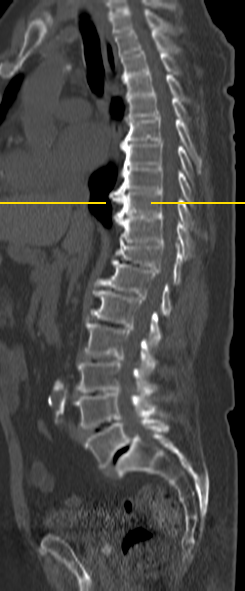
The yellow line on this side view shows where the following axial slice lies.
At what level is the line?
Level: T9.
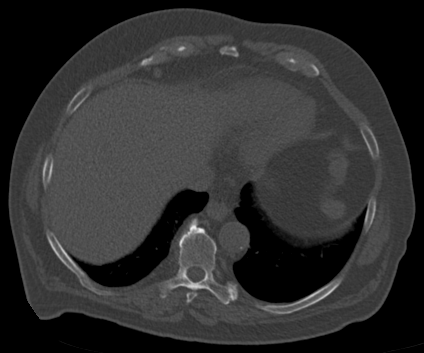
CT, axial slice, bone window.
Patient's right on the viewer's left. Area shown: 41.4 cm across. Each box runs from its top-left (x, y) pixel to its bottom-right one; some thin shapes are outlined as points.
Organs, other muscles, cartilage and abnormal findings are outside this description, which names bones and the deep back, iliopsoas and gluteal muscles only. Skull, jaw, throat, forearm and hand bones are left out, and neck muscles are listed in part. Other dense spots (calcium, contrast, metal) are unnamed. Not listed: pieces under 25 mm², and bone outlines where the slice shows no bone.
[{"structure": "part of T8", "location": "(187, 291) to (196, 301)"}, {"structure": "T9 vertebra", "location": "outline (193, 219) (197, 219) (197, 225) (205, 229) (216, 243) (211, 273) (212, 279) (229, 291) (226, 304) (205, 287) (178, 285) (167, 291) (163, 298) (160, 296) (158, 285) (176, 276) (180, 270) (181, 235)"}, {"structure": "left 7th rib", "location": "(361, 126) to (379, 159)"}, {"structure": "left 8th rib", "location": "(364, 199) to (374, 231)"}, {"structure": "left 9th rib", "location": "outline (338, 279) (339, 284) (328, 295) (289, 313) (275, 313) (257, 307) (299, 302) and (226, 284) to (238, 300)"}, {"structure": "right 7th rib", "location": "(66, 89) to (89, 113)"}, {"structure": "right 8th rib", "location": "(43, 157) to (52, 188)"}, {"structure": "right 9th rib", "location": "outline (47, 231) (54, 235) (66, 255) (85, 274) (89, 284) (100, 291) (112, 292) (111, 295) (100, 295) (81, 284) (75, 272) (56, 255) (47, 238)"}, {"structure": "sternum", "location": "(222, 47) to (236, 56)"}, {"structure": "left deep back muscles", "location": "(195, 294) to (246, 321)"}, {"structure": "right deep back muscles", "location": "(136, 291) to (183, 315)"}]